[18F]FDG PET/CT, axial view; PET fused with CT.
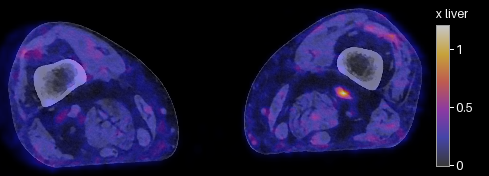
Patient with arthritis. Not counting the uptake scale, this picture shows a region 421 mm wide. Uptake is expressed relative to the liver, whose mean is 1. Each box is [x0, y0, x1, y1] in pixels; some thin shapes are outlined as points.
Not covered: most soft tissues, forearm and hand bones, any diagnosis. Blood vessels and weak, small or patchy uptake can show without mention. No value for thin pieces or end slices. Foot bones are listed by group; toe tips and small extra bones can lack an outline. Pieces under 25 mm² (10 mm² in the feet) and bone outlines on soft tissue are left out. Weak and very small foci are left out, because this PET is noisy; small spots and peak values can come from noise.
Thighs.
On this slice:
Left femur: [337, 47, 384, 89]; mean uptake 0.1 times the liver's
Right femur: [33, 58, 86, 106]; mean uptake 0.1 times the liver's